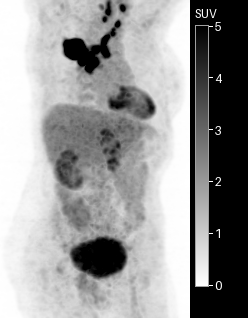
MIP of an FDG PET scan, seen from 45° right of the front (right anterior oblique), from the shoulders to the upper thighs; darker means more uptake.
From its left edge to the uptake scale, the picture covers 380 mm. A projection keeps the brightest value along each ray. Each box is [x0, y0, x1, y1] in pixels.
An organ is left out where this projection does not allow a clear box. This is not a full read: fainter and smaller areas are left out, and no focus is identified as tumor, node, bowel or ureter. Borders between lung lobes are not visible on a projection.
| Structure | Location | Uptake |
|---|---|---|
| heart | [88, 69, 159, 120] | peak above the display maximum of SUV 5 |
| liver | [41, 105, 153, 179] | around SUV 2.5 as projected |
| left kidney | [96, 127, 125, 179] | SUV up to 4.6 here |
| right kidney | [50, 143, 89, 194] | SUV up to 4.5 here |
| bladder | [69, 236, 129, 279] | peak above the display maximum of SUV 5 |
Increased uptake in the chest, right of the midline covers [61, 19, 122, 74] (peak above the display maximum of SUV 5). Focal uptake in the lower neck or upper chest, right of the midline, at [100, 0, 112, 23]: peak above the display maximum of SUV 5. Focal uptake in the lower neck, left of the midline, at [118, 3, 127, 12]: peak above the display maximum of SUV 5.